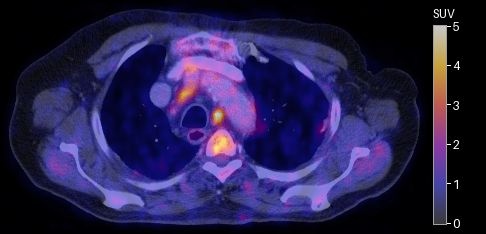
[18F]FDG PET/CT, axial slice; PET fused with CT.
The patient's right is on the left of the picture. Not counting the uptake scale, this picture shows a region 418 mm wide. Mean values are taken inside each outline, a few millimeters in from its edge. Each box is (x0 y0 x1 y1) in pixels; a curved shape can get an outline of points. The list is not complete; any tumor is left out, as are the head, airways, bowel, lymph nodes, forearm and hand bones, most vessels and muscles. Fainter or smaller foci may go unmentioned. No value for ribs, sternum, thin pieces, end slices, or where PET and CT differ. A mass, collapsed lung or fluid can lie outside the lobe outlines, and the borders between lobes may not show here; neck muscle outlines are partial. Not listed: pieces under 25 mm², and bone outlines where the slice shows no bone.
The slice passes through the chest.
Left lower lobe: (274 143 318 167). Left upper lobe (244 57 327 166): SUVmean about 0.7. Right upper lobe, (102 46 196 178), SUVmean about 0.6. The aorta is at (205 76 253 127), SUVmean about 1.6. Left deep back muscles (227 171 258 193): SUVmean about 1.1. Right deep back muscles (182 173 216 196): SUVmean about 0.9. The left scapula is at outline 355,147 365,147 368,153 358,157 349,172 330,188 326,207 314,209 311,198 304,194 281,198 295,184 322,184 337,178 347,168, SUVmean about 1.3. The right scapula is at outline 61,143 72,143 77,147 80,167 95,182 105,188 134,193 143,203 127,202 117,208 106,205 103,193 85,179 73,155 60,148, SUVmean about 1.2. The sternum is at (177 32 238 74). Vertebra, (207 130 235 155) and (202 160 241 181), SUVmean about 3.1. The right ribs are at (117 40 147 67) and (93 111 107 152) and (133 177 178 189). The left ribs are at (251 43 256 55) and (294 62 312 78) and (331 99 340 135) and outline 316,162 318,162 316,166 309,172 289,181 261,176 261,169 274,173 296,173.
Focal uptake in the chest, near the midline, next to the aorta, at (213 108 223 123): peak over SUV 5, where the scale ends. There is a focus of increased uptake in the chest, right of the midline (peak SUV 4.1 in this picture), at (178 87 194 101).